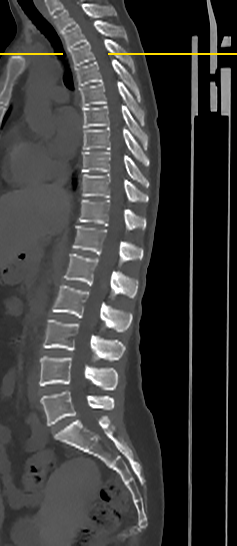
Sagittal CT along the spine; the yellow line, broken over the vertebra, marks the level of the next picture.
The slice is at T4.
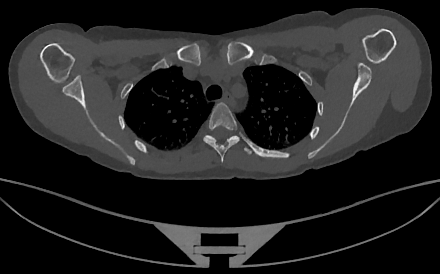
CT, axial slice, bone window.
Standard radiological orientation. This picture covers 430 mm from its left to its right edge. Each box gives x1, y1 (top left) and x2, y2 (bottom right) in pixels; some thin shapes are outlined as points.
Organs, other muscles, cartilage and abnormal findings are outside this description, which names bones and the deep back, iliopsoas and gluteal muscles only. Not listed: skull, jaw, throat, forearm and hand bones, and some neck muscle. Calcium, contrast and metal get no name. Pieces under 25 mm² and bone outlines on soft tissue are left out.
[{"structure": "T4", "location": "x1=209 y1=102 x2=236 y2=129 and x1=203 y1=137 x2=239 y2=161"}, {"structure": "part of T5", "location": "x1=227 y1=136 x2=237 y2=141 and x1=243 y1=147 x2=251 y2=153 and x1=204 y1=134 x2=216 y2=141"}, {"structure": "left rib 1", "location": "x1=260 y1=54 x2=276 y2=64"}, {"structure": "left rib 2", "location": "x1=298 y1=70 x2=311 y2=84"}, {"structure": "left rib 3", "location": "x1=318 y1=102 x2=322 y2=115"}, {"structure": "left rib 4", "location": "x1=311 y1=127 x2=319 y2=138"}, {"structure": "left rib 5", "location": "x1=240 y1=134 x2=290 y2=157"}, {"structure": "right rib 1", "location": "x1=152 y1=57 x2=168 y2=69"}, {"structure": "right rib 2", "location": "x1=121 y1=82 x2=133 y2=98"}, {"structure": "right rib 3", "location": "x1=118 y1=116 x2=123 y2=129"}, {"structure": "right rib 4", "location": "x1=134 y1=141 x2=145 y2=152"}, {"structure": "left clavicle", "location": "x1=225 y1=43 x2=254 y2=65"}, {"structure": "right clavicle", "location": "x1=176 y1=44 x2=201 y2=65"}, {"structure": "left humerus", "location": "x1=362 y1=27 x2=396 y2=63"}, {"structure": "right humerus", "location": "x1=40 y1=43 x2=74 y2=81"}, {"structure": "left scapula", "location": "outline 359,64 370,69 369,86 356,99 341,131 317,155 310,157 310,152 321,147 341,128 353,98 354,82 359,77"}, {"structure": "right scapula", "location": "outline 73,76 78,76 82,82 86,109 95,126 120,145 134,159 134,163 130,163 115,146 101,137 83,107 64,94 63,86"}, {"structure": "left paraspinal muscles", "location": "x1=226 y1=148 x2=253 y2=166"}, {"structure": "right paraspinal muscles", "location": "x1=187 y1=147 x2=217 y2=166"}]